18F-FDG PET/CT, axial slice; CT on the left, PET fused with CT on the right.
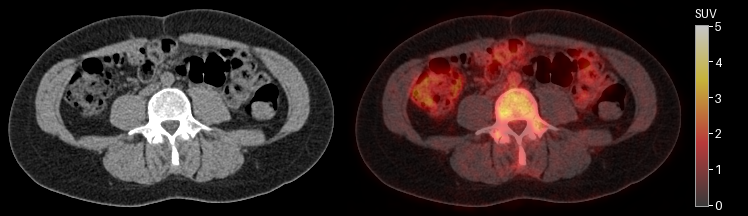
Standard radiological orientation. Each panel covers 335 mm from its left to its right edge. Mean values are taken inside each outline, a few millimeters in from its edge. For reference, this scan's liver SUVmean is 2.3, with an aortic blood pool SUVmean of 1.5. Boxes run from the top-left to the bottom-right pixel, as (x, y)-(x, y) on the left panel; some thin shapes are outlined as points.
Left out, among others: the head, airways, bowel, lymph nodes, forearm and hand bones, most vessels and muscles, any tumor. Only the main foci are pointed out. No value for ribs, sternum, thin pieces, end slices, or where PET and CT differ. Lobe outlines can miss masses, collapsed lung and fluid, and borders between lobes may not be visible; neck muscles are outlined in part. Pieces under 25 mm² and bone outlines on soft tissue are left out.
Abdomen.
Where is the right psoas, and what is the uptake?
At (111, 95)-(146, 128); SUVmean 0.5.
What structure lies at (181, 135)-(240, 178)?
Left deep back muscles, SUVmean 0.5.
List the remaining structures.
Aorta: (161, 72)-(174, 86)
Inferior vena cava: (147, 84)-(158, 91)
Right deep back muscles: (105, 139)-(169, 181); SUVmean 0.6
Vertebrae (parts of two levels): (130, 89)-(210, 143) and (153, 135)-(161, 141) and (173, 149)-(177, 163); SUVmean 2.6
Left psoas: (190, 87)-(227, 123); SUVmean 0.5